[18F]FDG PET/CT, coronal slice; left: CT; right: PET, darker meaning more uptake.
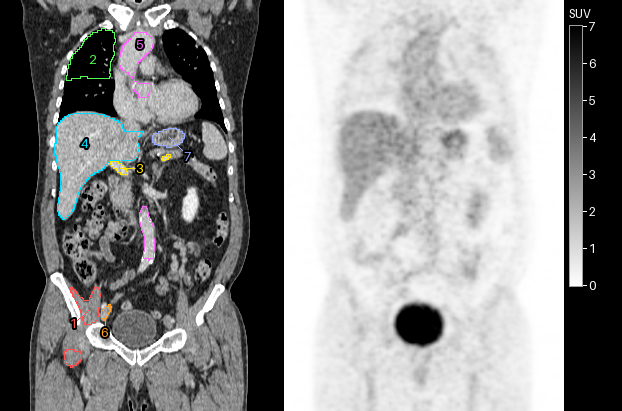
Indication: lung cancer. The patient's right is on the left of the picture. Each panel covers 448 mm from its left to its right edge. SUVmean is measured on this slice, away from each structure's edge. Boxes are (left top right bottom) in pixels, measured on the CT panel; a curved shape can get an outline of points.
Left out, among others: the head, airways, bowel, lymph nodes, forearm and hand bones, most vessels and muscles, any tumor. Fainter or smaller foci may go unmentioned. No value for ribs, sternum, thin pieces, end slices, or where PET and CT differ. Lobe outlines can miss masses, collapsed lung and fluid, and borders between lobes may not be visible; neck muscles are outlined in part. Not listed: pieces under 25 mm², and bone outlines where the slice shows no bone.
The plane lies in the middle of the trunk.
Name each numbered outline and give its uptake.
1: right iliopsoas, SUVmean about 0.8
2: right upper lobe, SUVmean about 0.9
3: portal and splenic vein
4: liver, SUVmean about 2.6
5: aorta, SUVmean about 2.0
6: right iliac vein, SUVmean about 1.1
7: stomach, SUVmean about 3.1
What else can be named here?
Left adrenal gland: (152 161 165 179)
Urinary bladder: (112 312 155 346); peak over SUV 7, where the scale ends
Left kidney: (180 186 198 222)
Left lower lobe: outline 218,113 221,114 223,125 226,132 218,123 211,119
Right lower lobe: (76 105 115 115)
Right middle lobe: (59 77 113 117); SUVmean about 0.8
Left upper lobe: (162 28 220 119); SUVmean about 0.8
Pancreas: (117 180 130 202) and (153 148 179 157)
Spleen: (201 122 226 159); SUVmean about 1.9
Left thyroid lobe: (136 4 141 7)
Myocardium: outline 166,79 182,79 191,86 198,98 198,106 195,112 177,123 159,123 152,119 150,115 151,109 153,113 162,118 173,118 184,113 189,108 190,98 182,87 179,85 158,87; SUVmean about 1.7
Right atrium: (113 88 147 121); SUVmean about 2.1
Left ventricle: (148 86 189 117); SUVmean about 2.1
Left common iliac artery: (149 259 152 264)
Left iliac artery: (171 317 173 322)
Right common iliac artery: (138 259 149 271)
Right iliac artery: (101 302 105 307)
Left iliac vein: (163 313 171 327); SUVmean about 1.0
Inferior vena cava: (123 120 138 130) and (131 221 135 226) and (126 206 130 211)
Pulmonary artery: (138 56 154 74); SUVmean about 2.1
Left gluteus medius: (219 310 233 327)
Right gluteus medius: (40 298 53 331); SUVmean about 0.7
Left gluteus minimus: (208 297 222 327)
Right gluteus minimus: (54 287 66 322); SUVmean about 0.7
Left iliopsoas: (176 287 211 339) and (193 345 208 367); SUVmean about 0.9
Left hip bone: (138 328 186 365); SUVmean about 1.3
Left ilium: outline 215,283 221,283 223,290 214,298 212,307 203,313 202,322 197,326 197,313 207,303; SUVmean about 1.2
Right hip bone: outline 92,323 102,323 117,342 135,353 133,365 130,365 123,357 117,354 114,348 101,348 100,346 94,346 89,341 86,328; SUVmean about 1.3
Right ilium: outline 54,272 60,272 67,290 74,298 79,313 79,326 76,326 72,320 72,313 68,309 62,291 51,279 51,274; SUVmean about 1.2
Left clavicle: (145 4 169 25); SUVmean about 1.1
Right clavicle: (108 4 132 29); SUVmean about 1.0
Right ribs: (99 21 111 29) and (80 34 86 40) and (67 51 71 59) and (61 66 66 74) and (59 81 63 89) and (56 98 60 106) and (54 113 57 123) and (50 137 53 145) and (52 161 55 168) and (52 190 53 194)
Left ribs: (164 21 177 27) and (190 32 196 38) and (204 47 210 53) and (211 62 214 70) and (215 81 218 89) and (219 98 223 108) and (224 118 229 128) and (229 143 233 151) and (229 165 231 174) and (230 197 233 200)
On PET there is increased uptake at (110 304 158 346), in or next to the urinary bladder (peak over SUV 7, where the scale ends).